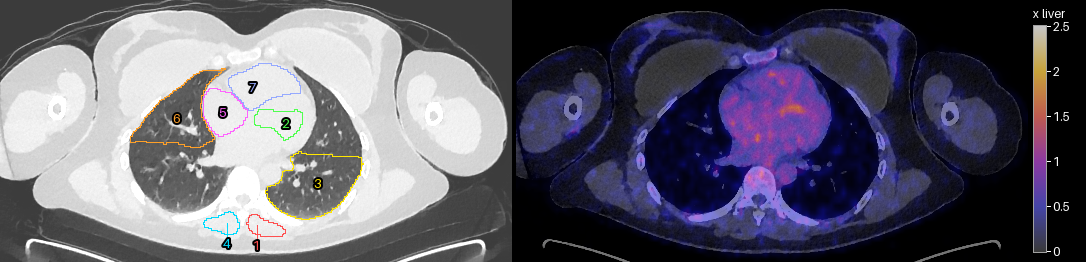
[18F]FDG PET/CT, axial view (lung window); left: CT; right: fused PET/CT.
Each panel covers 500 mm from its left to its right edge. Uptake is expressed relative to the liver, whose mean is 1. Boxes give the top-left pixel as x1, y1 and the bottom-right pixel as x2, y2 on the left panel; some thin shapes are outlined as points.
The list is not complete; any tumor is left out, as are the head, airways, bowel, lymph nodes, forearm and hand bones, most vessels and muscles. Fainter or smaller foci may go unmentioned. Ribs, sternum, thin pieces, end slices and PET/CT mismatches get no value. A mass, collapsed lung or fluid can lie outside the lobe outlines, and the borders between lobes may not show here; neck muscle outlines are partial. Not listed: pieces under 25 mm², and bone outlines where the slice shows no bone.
The slice passes through the chest.
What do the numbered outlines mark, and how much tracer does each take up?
1: left deep back muscles, mean uptake 0.3 times the liver's
2: left ventricle, mean uptake 0.8 times the liver's
3: left lower lobe, mean uptake 0.2 times the liver's
4: right deep back muscles, mean uptake 0.2 times the liver's
5: right atrium, mean uptake 0.8 times the liver's
6: right middle lobe, mean uptake 0.2 times the liver's
7: right ventricle, mean uptake 0.8 times the liver's
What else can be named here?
Right lower lobe: x1=129 y1=140 x2=231 y2=213; mean uptake 0.2 times the liver's
Left upper lobe: x1=296 y1=68 x2=361 y2=156; mean uptake 0.2 times the liver's
Myocardium: x1=260 y1=94 x2=314 y2=148; mean uptake 0.8 times the liver's
Left atrium: x1=220 y1=128 x2=283 y2=159; mean uptake 0.8 times the liver's
Aorta: x1=259 y1=163 x2=281 y2=184; mean uptake 0.8 times the liver's
Left humerus: x1=425 y1=102 x2=443 y2=126; mean uptake 0.2 times the liver's
Right humerus: x1=47 y1=96 x2=65 y2=119; mean uptake 0.2 times the liver's
Sternum: x1=227 y1=49 x2=260 y2=62
Vertebrae (parts of two levels): x1=213 y1=166 x2=269 y2=218 and x1=236 y1=213 x2=246 y2=225; mean uptake 0.8 times the liver's
Right ribs: x1=141 y1=97 x2=160 y2=116 and x1=121 y1=129 x2=131 y2=142 and x1=121 y1=152 x2=128 y2=168 and x1=131 y1=182 x2=143 y2=204 and outline 224,189 227,191 226,198 212,212 188,221 172,219 175,215 186,215 206,208
Left ribs: x1=331 y1=88 x2=353 y2=116 and x1=360 y1=132 x2=368 y2=148 and x1=361 y1=160 x2=370 y2=177 and x1=338 y1=189 x2=356 y2=213 and outline 261,191 277,211 302,222 302,224 288,224 271,216 258,198